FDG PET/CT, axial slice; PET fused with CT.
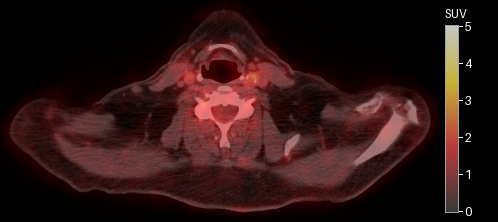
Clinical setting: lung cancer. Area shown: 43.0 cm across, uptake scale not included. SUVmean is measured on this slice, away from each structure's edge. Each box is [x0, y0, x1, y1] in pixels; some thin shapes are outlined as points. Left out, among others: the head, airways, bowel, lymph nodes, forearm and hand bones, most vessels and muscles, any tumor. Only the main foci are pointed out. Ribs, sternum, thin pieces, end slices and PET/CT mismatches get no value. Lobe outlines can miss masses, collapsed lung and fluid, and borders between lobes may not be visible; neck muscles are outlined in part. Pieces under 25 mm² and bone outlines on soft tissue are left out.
Level of the middle cervical spine.
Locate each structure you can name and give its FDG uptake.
Left paraspinal muscles (part) at [236, 135, 255, 154]. Right paraspinal muscles (part) at [193, 140, 206, 153]. The left clavicle is at [355, 94, 382, 112]. The left scapula is at outline 407,100 415,108 416,123 408,124 388,148 352,165 387,125 393,107 400,104 398,108 403,113 406,111 403,105 and [286, 143, 294, 151]. The cervical vertebrae (parts of three levels) are at [219, 86, 231, 89] and [195, 92, 254, 119] and [218, 123, 229, 148].